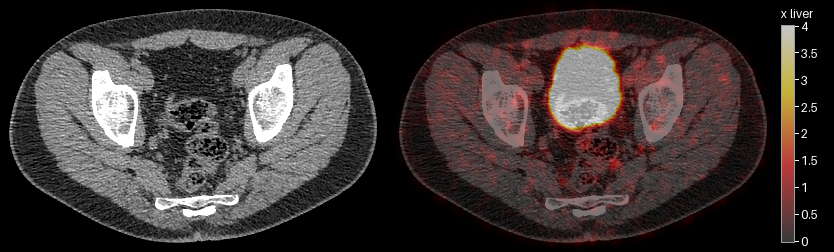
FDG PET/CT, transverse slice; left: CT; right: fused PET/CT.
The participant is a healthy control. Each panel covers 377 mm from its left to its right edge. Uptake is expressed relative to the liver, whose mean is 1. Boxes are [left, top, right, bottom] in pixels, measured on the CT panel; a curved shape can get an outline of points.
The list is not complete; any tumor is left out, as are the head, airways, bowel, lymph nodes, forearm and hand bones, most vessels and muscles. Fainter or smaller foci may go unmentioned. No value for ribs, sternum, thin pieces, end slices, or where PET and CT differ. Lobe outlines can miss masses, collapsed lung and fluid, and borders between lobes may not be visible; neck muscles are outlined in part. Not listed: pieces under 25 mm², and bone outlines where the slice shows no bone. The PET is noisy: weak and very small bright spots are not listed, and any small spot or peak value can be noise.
Pelvic level.
The left external iliac artery is at [245, 55, 255, 66]. Right external iliac artery: [131, 58, 141, 68]. Left external iliac vein: [232, 64, 247, 86]. The right external iliac vein is at [139, 67, 153, 89]. The left gluteus maximus is at outline 340,133 332,157 312,177 258,211 250,214 239,211 240,202 266,169 296,158, about 0.2 x liver. Right gluteus maximus, outline 48,141 58,142 95,164 133,179 155,207 155,220 139,217 118,201 72,177 55,160, about 0.2 x liver. Left gluteus medius [279, 58, 345, 154]: about 0.3 x liver. Right gluteus medius [35, 70, 91, 152]: about 0.3 x liver. The left gluteus minimus is at [283, 59, 313, 135], about 0.3 x liver. The right gluteus minimus is at outline 74,72 81,75 85,101 104,132 105,140 89,134 69,108 68,84, about 0.2 x liver. The left iliopsoas muscle is at [246, 41, 295, 86], about 0.4 x liver. Right iliopsoas muscle [88, 49, 139, 88]: about 0.4 x liver. The left iliac bone and acetabulum are at [248, 64, 292, 141], about 0.3 x liver. Right iliac bone and acetabulum, [91, 70, 138, 146], about 0.4 x liver. Sacrum [156, 195, 238, 217]: about 0.2 x liver.
There is increased uptake at [158, 44, 231, 129] (peak above the display maximum of 4 x liver).